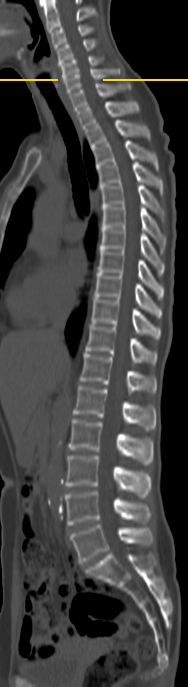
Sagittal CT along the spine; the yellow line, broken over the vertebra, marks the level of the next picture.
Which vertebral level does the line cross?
The slice is at C6.
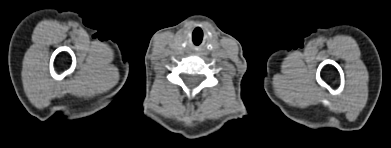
CT, axial slice, soft-tissue window.
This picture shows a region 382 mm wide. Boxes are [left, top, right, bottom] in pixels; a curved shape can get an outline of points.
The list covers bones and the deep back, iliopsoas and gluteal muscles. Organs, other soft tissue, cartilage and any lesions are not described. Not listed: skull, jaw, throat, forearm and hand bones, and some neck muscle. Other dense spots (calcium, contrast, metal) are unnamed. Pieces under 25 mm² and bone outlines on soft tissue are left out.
[{"structure": "C6", "location": "[166, 56, 219, 96]"}, {"structure": "left humerus", "location": "[316, 59, 344, 95]"}, {"structure": "right humerus", "location": "[49, 46, 75, 80]"}, {"structure": "left paraspinal muscles (part)", "location": "[198, 95, 216, 114]"}, {"structure": "right paraspinal muscles (part)", "location": "[164, 92, 180, 111]"}]